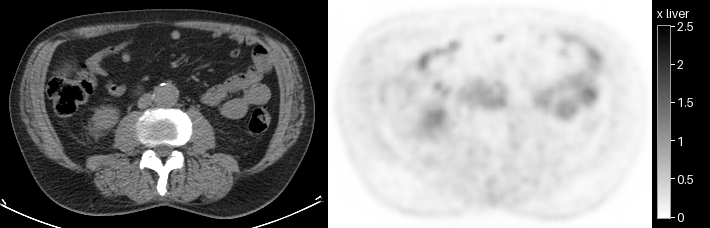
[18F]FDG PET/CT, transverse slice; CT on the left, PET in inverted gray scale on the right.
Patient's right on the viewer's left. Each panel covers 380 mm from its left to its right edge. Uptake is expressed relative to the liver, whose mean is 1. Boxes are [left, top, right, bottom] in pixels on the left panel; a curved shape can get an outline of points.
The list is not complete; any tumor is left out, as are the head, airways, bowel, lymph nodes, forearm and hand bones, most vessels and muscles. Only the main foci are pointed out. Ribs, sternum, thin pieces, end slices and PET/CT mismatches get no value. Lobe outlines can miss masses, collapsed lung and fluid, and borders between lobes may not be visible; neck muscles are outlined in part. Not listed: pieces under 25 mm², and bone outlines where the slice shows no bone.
The slice passes through the abdomen.
Right kidney [93, 107, 117, 130]: mean uptake 1.0 times the liver's. The aorta is at [153, 82, 178, 106], mean uptake 0.7 times the liver's. Inferior vena cava: [138, 94, 152, 107]. The left deep back muscles are at [170, 161, 229, 199], mean uptake 0.3 times the liver's. The right deep back muscles are at [97, 163, 155, 200], mean uptake 0.3 times the liver's. Left psoas, [190, 111, 213, 151], mean uptake 0.3 times the liver's. The right psoas is at [114, 113, 137, 150], mean uptake 0.4 times the liver's. Vertebrae (parts of two levels): [139, 110, 190, 144] and [140, 150, 153, 167] and [173, 151, 183, 166] and [148, 157, 179, 194].